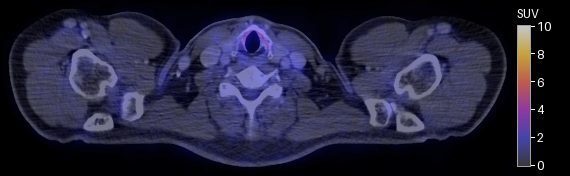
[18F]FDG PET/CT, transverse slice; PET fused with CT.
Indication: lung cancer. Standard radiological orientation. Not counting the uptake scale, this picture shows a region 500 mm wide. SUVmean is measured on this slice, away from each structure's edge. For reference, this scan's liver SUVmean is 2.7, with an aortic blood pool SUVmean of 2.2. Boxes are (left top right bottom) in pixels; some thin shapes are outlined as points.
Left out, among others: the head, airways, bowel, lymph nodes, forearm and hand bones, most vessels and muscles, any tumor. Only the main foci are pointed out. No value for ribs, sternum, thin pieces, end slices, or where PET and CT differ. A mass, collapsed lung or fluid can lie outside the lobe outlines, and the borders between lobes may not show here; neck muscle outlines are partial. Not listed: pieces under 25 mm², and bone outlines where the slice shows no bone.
The slice passes through the lower neck.
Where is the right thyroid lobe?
At (222 40 233 55).
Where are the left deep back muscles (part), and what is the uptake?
At (260 102 291 131); SUVmean 0.9.
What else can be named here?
Left scapula: (391 97 423 132); SUVmean 0.5
Left humerus: (394 54 440 103); SUVmean 0.7
Right scapula: (85 113 112 130); SUVmean 0.5
Right clavicle: (121 93 144 119); SUVmean 0.7
Left clavicle: (364 98 391 125); SUVmean 0.7
Cervical vertebrae (parts of two levels): (235 68 279 87) and (226 69 231 76) and outline 221,83 228,83 236,88 246,102 254,102 261,92 271,86 279,86 280,93 276,96 266,94 251,114 236,94 220,93; SUVmean 1.5
Right humerus: (69 49 116 100); SUVmean 0.6
Left thyroid lobe: (273 44 287 62)
Right deep back muscles (part): (209 102 242 130); SUVmean 0.9